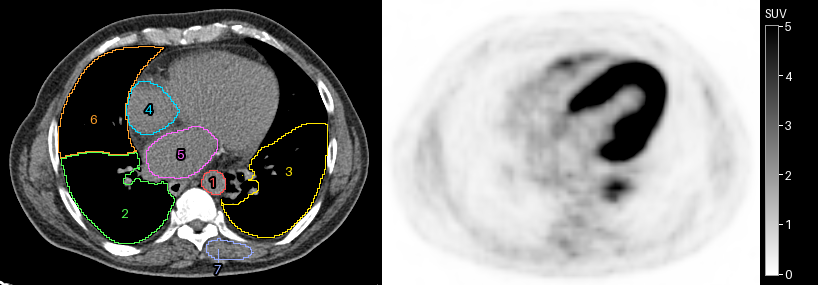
18F-FDG PET/CT, transverse slice; CT on the left, PET in inverted gray scale on the right.
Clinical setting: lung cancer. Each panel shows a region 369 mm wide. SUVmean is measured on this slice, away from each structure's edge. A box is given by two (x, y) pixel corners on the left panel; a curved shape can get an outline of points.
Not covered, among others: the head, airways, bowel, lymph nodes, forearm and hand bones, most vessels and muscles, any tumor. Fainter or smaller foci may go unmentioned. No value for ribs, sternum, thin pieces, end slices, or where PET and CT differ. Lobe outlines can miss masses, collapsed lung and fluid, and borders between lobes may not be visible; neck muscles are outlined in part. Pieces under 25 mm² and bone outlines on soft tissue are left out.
Thoracic level.
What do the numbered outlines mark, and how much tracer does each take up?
1: aorta, mean SUV 1.6
2: lower lobe of the right lung, mean SUV 0.4
3: lower lobe of the left lung, mean SUV 0.4
4: right atrium, mean SUV 1.3
5: left atrium, mean SUV 1.4
6: middle lobe of the right lung, mean SUV 0.4
7: left paraspinal muscles, mean SUV 0.9
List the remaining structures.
Upper lobe of the left lung: outline (248, 39) (256, 39) (279, 50) (305, 73) (319, 93) (325, 109) (325, 122) (301, 123) (261, 146) (277, 120) (281, 89) (274, 66); mean SUV 0.6
Heart muscle: outline (248, 64) (259, 64) (274, 73) (279, 83) (280, 105) (276, 120) (263, 142) (251, 151) (237, 154) (228, 151) (223, 144) (242, 141) (257, 131) (271, 105) (271, 87) (267, 78) (260, 74) (246, 75) (217, 102) (188, 107) (232, 70); above the display maximum of SUV 5
Left ventricle: (186, 75)-(270, 143); mean SUV 3.8
Right ventricle: (161, 50)-(250, 109); mean SUV 2.1
Right paraspinal muscles: (148, 241)-(194, 262); mean SUV 1.3
Sternum: (170, 32)-(192, 43)
Vertebrae (parts of two levels): (177, 189)-(216, 223) and (206, 224)-(214, 229) and (180, 226)-(191, 231) and (178, 229)-(217, 248)
Right ribs: (98, 41)-(111, 51) and (49, 123)-(59, 174) and (61, 190)-(86, 229) and (155, 213)-(179, 243) and (106, 244)-(139, 254)
Left ribs: (318, 81)-(333, 112) and (328, 139)-(336, 174) and outline (317, 204) (319, 205) (310, 222) (293, 239) (275, 245) (284, 240) and (215, 212)-(246, 241)
There is a focus of increased uptake in the chest, left of the midline, next to the lower lobe of the left lung and the aorta (peak above the display maximum of SUV 5), at (223, 177)-(248, 201).